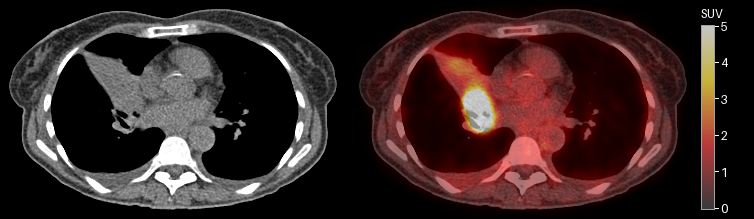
PET/CT with FDG, axial slice; CT on the left, PET fused with CT on the right.
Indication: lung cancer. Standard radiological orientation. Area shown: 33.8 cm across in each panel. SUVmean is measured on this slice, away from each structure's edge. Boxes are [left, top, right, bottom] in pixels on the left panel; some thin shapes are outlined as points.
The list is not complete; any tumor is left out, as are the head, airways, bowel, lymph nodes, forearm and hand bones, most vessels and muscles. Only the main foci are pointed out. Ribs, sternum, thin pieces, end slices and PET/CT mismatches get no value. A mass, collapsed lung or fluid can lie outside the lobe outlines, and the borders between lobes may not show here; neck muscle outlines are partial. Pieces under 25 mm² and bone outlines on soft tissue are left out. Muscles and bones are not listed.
Chest.
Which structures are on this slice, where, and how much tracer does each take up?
The left lower lobe is at [203, 86, 297, 182], SUVmean 0.5. The right lower lobe is at [52, 63, 163, 171], SUVmean 0.4. The right middle lobe is at [86, 42, 153, 84]. Left upper lobe [181, 34, 291, 108]: SUVmean 0.4. The right upper lobe is at [86, 34, 168, 59] and [69, 57, 83, 65]. Left atrium [149, 97, 206, 127]: SUVmean 1.4. Right atrium [138, 63, 159, 96]: SUVmean 1.0. Right ventricle, [174, 48, 210, 76], SUVmean 1.1. The aorta is at [161, 72, 193, 95] and [189, 125, 214, 151], SUVmean 1.4.
A focus of increased uptake lies in the chest, right of the midline, next to the right lower lobe, at [111, 81, 146, 133]; peak above SUV 5, the top of the scale. Focal uptake in the right middle lobe, at [101, 60, 111, 70]: peak SUV 2.8 in this picture.